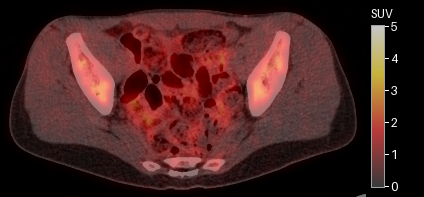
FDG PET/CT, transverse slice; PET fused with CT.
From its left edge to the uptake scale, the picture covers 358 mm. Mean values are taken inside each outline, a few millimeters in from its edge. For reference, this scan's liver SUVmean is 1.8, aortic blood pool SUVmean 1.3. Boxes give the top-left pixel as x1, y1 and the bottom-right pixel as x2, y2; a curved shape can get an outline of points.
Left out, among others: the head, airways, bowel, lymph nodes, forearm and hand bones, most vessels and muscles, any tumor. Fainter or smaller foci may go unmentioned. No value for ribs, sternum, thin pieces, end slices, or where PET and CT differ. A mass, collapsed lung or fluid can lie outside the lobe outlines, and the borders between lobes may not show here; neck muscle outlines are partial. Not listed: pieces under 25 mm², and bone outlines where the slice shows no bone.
Pelvis.
[{"structure": "left external iliac artery", "location": "x1=226 y1=44 x2=237 y2=55"}, {"structure": "left external iliac vein", "location": "x1=226 y1=56 x2=233 y2=69"}, {"structure": "right external iliac vein", "location": "x1=124 y1=63 x2=130 y2=72"}, {"structure": "left gluteus maximus", "location": "outline 331,104 330,123 325,131 278,140 231,162 241,144 266,124 304,118", "uptake": "SUVmean 0.4"}, {"structure": "right gluteus maximus", "location": "outline 32,110 110,133 134,153 142,168 135,168 119,155 99,146 47,139 35,129", "uptake": "SUVmean 0.5"}, {"structure": "left gluteus medius", "location": "x1=272 y1=30 x2=334 y2=120", "uptake": "SUVmean 0.6"}, {"structure": "right gluteus medius", "location": "x1=27 y1=41 x2=76 y2=115", "uptake": "SUVmean 0.6"}, {"structure": "left gluteus minimus", "location": "x1=278 y1=33 x2=304 y2=102", "uptake": "SUVmean 0.6"}, {"structure": "right gluteus minimus", "location": "outline 54,35 62,39 68,69 88,106 66,91 55,72 51,55", "uptake": "SUVmean 0.7"}, {"structure": "left iliopsoas", "location": "x1=232 y1=15 x2=287 y2=72", "uptake": "SUVmean 0.8"}, {"structure": "right iliopsoas", "location": "x1=66 y1=19 x2=125 y2=75", "uptake": "SUVmean 0.8"}, {"structure": "left ilium", "location": "x1=246 y1=32 x2=290 y2=115", "uptake": "SUVmean 1.9"}, {"structure": "right ilium", "location": "x1=67 y1=33 x2=114 y2=114", "uptake": "SUVmean 1.8"}, {"structure": "sacrum", "location": "x1=164 y1=158 x2=200 y2=175 and x1=203 y1=160 x2=223 y2=169 and x1=143 y1=161 x2=159 y2=171", "uptake": "SUVmean 0.9"}]